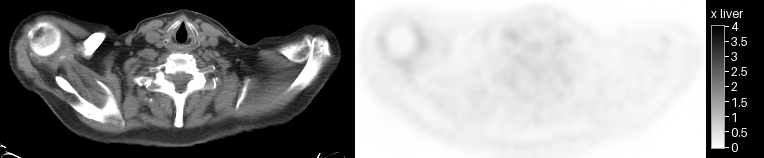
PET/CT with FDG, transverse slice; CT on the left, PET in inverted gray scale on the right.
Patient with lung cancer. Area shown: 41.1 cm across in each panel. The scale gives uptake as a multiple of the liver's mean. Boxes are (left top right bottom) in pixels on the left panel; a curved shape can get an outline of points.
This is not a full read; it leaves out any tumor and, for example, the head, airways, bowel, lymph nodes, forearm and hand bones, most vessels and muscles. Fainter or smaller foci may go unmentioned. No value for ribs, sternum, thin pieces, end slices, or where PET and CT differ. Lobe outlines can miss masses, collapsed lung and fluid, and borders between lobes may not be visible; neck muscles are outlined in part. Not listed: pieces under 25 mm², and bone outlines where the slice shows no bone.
Level of the thoracic inlet.
The left lobe of the thyroid is at (200 35 204 40). Left paraspinal muscles (185 91 208 120): about 0.3 x liver. Right paraspinal muscles (149 94 172 120): about 0.4 x liver. Left clavicle at (283 40 310 60). The right clavicle is at (79 33 103 55). Right humerus (29 22 61 56): about 0.1 x liver. The left scapula is at (293 39 328 85). Right scapula at outline 56,77 63,78 83,99 100,109 106,104 107,94 104,90 108,88 115,101 117,113 108,114 102,120 85,115 73,105 79,99 63,89 57,83. The vertebrae (parts of three levels) are at (170 54 191 59) and (150 59 214 79) and outline 157,78 167,81 178,94 184,93 189,83 195,79 214,79 215,86 212,89 193,89 185,97 181,112 182,124 178,127 174,124 177,112 174,99 165,92 151,91 146,87 151,80, about 0.6 x liver. Right rib: (134 76 151 85).